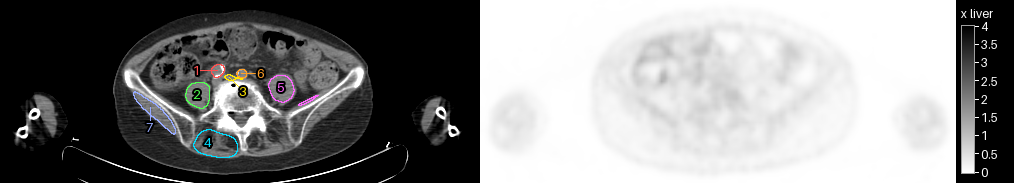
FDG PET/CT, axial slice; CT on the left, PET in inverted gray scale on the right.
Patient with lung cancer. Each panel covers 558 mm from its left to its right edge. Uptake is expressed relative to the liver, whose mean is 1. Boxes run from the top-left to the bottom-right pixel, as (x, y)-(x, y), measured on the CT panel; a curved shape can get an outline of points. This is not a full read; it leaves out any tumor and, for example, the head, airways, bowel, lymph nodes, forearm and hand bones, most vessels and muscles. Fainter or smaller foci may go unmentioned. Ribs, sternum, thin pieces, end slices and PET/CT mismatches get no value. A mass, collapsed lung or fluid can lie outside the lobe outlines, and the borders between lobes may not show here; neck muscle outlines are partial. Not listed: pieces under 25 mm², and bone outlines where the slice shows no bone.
Level of the iliac crests.
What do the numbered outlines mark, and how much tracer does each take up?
1: right iliac artery
2: right psoas muscle, about 0.4 x liver
3: left common iliac vein
4: right paraspinal muscles, about 0.3 x liver
5: left iliopsoas muscle, about 0.3 x liver
6: left common iliac artery
7: right gluteus medius, about 0.3 x liver
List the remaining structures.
Right common iliac vein: (212, 78)-(220, 86)
Left paraspinal muscles: (249, 133)-(288, 155); about 0.3 x liver
Left gluteus medius: outline (347, 90) (350, 91) (348, 97) (337, 108) (306, 130) (309, 119) (323, 104); about 0.3 x liver
Left iliac bone: outline (357, 67) (362, 69) (359, 84) (322, 103) (305, 122) (300, 142) (293, 142) (288, 133) (288, 115) (325, 95); about 0.4 x liver
Right iliac bone: outline (127, 69) (136, 73) (140, 81) (161, 100) (192, 119) (193, 138) (188, 146) (181, 142) (170, 116) (154, 101) (128, 86) (124, 77); about 0.4 x liver
Vertebrae (parts of two levels): outline (231, 82) (252, 86) (270, 107) (279, 112) (279, 116) (274, 117) (266, 110) (258, 113) (259, 126) (245, 138) (245, 150) (241, 149) (238, 136) (229, 125) (223, 124) (224, 120) (219, 114) (201, 119) (214, 106) (221, 86) and (225, 126)-(231, 130); about 0.6 x liver